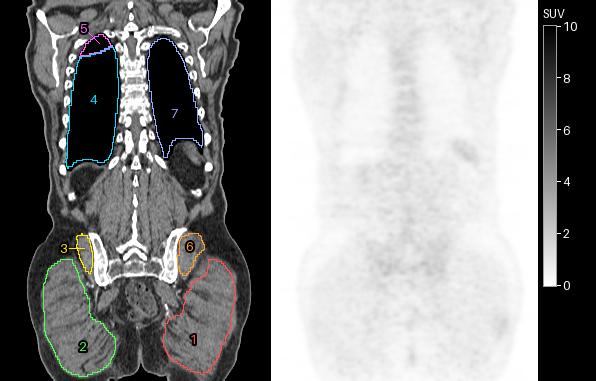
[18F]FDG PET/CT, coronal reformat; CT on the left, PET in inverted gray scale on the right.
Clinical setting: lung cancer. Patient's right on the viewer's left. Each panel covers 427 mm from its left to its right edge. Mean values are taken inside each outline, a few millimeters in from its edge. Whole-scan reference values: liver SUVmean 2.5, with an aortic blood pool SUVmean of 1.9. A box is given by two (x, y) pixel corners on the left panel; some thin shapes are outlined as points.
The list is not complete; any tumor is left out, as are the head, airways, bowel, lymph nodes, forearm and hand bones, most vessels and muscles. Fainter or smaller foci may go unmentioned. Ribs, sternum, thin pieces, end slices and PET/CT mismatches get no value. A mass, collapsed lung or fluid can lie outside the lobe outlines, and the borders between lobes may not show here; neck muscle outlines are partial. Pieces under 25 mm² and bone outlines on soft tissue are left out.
The plane lies in the back part of the trunk.
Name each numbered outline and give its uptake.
1: left gluteus maximus, SUVmean 0.8
2: right gluteus maximus, SUVmean 0.8
3: right gluteus medius, SUVmean 0.8
4: right lower lobe, SUVmean 0.4, well below the liver
5: right upper lobe
6: left gluteus medius, SUVmean 0.7
7: left lower lobe, SUVmean 0.4, well below the liver
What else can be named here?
Spleen: (183, 143)-(200, 164)
Left deep back muscles: (138, 161)-(174, 245) and (133, 2)-(150, 27); SUVmean 1.1
Right deep back muscles: (95, 171)-(131, 245) and (108, 4)-(127, 27); SUVmean 1.0
Left ilium: (162, 227)-(186, 282); SUVmean 1.6
Right ilium: (88, 233)-(108, 284); SUVmean 1.3
Sacrum: (106, 257)-(164, 282) and (123, 248)-(146, 260); SUVmean 1.8
Left scapula: outline (218, 0) (229, 0) (229, 7) (207, 32) (205, 44) (198, 49) (204, 64) (203, 76) (197, 49) (205, 42) (205, 34) (200, 29) (199, 31) (193, 31) (188, 23) (192, 24) (194, 30) (197, 30) (199, 26) (206, 28) (215, 16); SUVmean 0.9
Right scapula: outline (38, 9) (42, 11) (50, 31) (58, 36) (70, 34) (75, 26) (77, 28) (71, 35) (57, 38) (55, 41) (57, 85) (52, 72) (54, 49) (52, 48) (51, 36) (46, 26) (37, 18); SUVmean 0.7
Vertebrae (parts of 17 levels): (128, 2)-(131, 8) and (129, 13)-(132, 20) and (110, 19)-(113, 23) and (123, 23)-(137, 31) and (135, 26)-(150, 38) and (116, 32)-(127, 38) and (135, 43)-(140, 57) and (123, 45)-(129, 59) and (123, 60)-(143, 74) and (123, 75)-(143, 87) and (123, 88)-(145, 100) and (124, 103)-(145, 113) and (125, 116)-(131, 125) and (139, 116)-(143, 125) and (125, 130)-(131, 151) and (139, 130)-(147, 151) and (120, 152)-(126, 159) and (146, 152)-(151, 160) and (130, 156)-(140, 168) and (123, 165)-(125, 172) and (147, 167)-(150, 172) and (132, 175)-(137, 185) and (132, 195)-(136, 205) and (132, 210)-(136, 222) and (132, 223)-(136, 235) and outline (132, 236) (136, 236) (136, 241) (139, 244) (146, 246) (148, 250) (147, 252) (134, 243) (130, 243) (122, 252) (119, 252) (118, 250) (120, 244) (125, 244); SUVmean 1.5
Right ribs: (105, 32)-(114, 37) and (73, 39)-(83, 48) and (115, 43)-(122, 52) and (69, 54)-(75, 63) and (119, 56)-(122, 65) and (66, 68)-(72, 76) and (120, 71)-(123, 78) and (64, 81)-(70, 89) and (64, 98)-(68, 106) and (120, 99)-(123, 110) and (119, 111)-(124, 123) and (62, 114)-(67, 127) and (116, 133)-(122, 142) and (59, 137)-(64, 149) and (110, 156)-(117, 166) and (59, 165)-(64, 174) and (68, 193)-(73, 200)
Left ribs: (149, 26)-(179, 37) and (141, 43)-(148, 50) and (179, 43)-(187, 52) and (141, 54)-(143, 65) and (186, 56)-(193, 65) and (143, 71)-(145, 76) and (190, 71)-(195, 82) and (194, 88)-(199, 98) and (146, 99)-(148, 106) and (198, 109)-(203, 119) and (145, 113)-(150, 121) and (148, 131)-(153, 138) and (205, 133)-(209, 144) and (155, 154)-(164, 166) and (206, 163)-(211, 170) and (193, 190)-(201, 196)